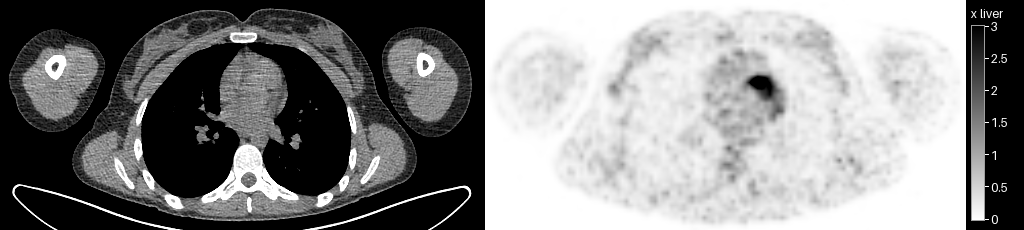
[18F]FDG PET/CT, transverse slice; left: CT; right: PET, darker meaning more uptake.
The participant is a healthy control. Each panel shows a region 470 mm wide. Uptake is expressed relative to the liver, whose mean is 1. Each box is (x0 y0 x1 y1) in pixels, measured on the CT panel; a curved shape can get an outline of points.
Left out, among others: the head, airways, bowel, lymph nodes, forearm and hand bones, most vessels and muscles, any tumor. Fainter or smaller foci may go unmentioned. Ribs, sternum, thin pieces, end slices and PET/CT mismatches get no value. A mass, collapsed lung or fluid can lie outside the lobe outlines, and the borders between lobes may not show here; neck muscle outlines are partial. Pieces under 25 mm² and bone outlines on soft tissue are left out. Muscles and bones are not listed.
Thoracic level.
Anatomy and uptake:
Left lower lobe: (264 130 350 195) and (279 127 292 137); mean uptake 0.3 times the liver's
Right lower lobe: (142 124 238 197); mean uptake 0.3 times the liver's
Right middle lobe: (142 61 226 129); mean uptake 0.2 times the liver's
Left upper lobe: (248 44 349 132); mean uptake 0.4 times the liver's
Right upper lobe: (178 44 241 66)
Left atrium: (227 102 273 132); mean uptake 0.9 times the liver's
Right atrium: (218 65 237 101); mean uptake 0.8 times the liver's
Right ventricle: (246 56 282 85); mean uptake 0.9 times the liver's
Aorta: (238 79 261 97) and (250 130 269 147); mean uptake 0.8 times the liver's